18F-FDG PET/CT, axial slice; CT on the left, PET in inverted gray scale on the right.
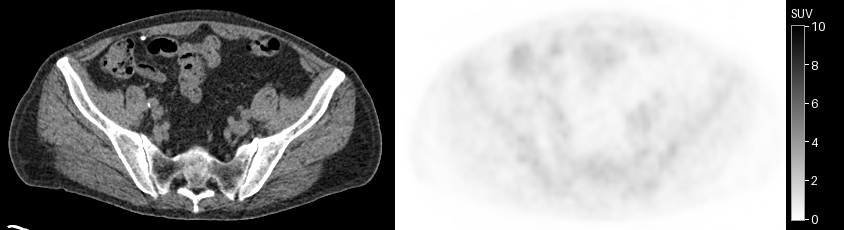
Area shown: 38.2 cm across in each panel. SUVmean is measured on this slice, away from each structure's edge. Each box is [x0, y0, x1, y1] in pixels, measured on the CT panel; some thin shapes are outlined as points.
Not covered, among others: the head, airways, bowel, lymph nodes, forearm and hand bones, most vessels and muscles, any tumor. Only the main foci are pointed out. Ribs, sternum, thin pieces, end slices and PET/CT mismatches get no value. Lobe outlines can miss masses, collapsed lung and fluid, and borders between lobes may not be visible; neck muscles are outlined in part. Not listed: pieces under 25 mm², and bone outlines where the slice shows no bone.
Pelvic level.
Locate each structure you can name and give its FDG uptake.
The left iliac artery is at [242, 109, 250, 117]. The right iliac artery is at [148, 98, 158, 106]. Left iliac vein, [231, 118, 249, 134], SUVmean about 1.4. Right iliac vein: [151, 106, 163, 118]. Left deep back muscles: [205, 196, 227, 209]. Right deep back muscles, [162, 192, 190, 208], SUVmean about 0.8. Left gluteus maximus outline 313,166 321,166 321,172 306,188 272,202 254,205 254,201 277,181: SUVmean about 0.6. Right gluteus maximus [53, 150, 143, 202]: SUVmean about 0.6. The left gluteus medius is at outline 347,95 352,99 352,123 343,143 310,162 274,175 280,161 294,147 327,125 339,101, SUVmean about 0.7. Right gluteus medius outline 45,90 55,96 77,126 118,156 119,168 87,152 56,145 43,137 39,129 39,104: SUVmean about 0.6. The left gluteus minimus is at outline 336,93 338,98 335,108 326,123 310,137 293,145 293,139 324,114. Right gluteus minimus, outline 57,75 75,105 101,130 106,141 100,140 68,111 54,88, SUVmean about 0.8. Left iliopsoas, [251, 73, 327, 132], SUVmean about 0.9. Right iliopsoas, [80, 73, 146, 126], SUVmean about 0.9. The left ilium is at outline 334,69 343,72 344,77 333,89 323,114 284,147 263,185 240,200 240,189 247,180 257,151 256,142 281,132 300,118 321,94, SUVmean about 1.3. Right ilium outline 63,56 78,75 90,100 123,129 141,138 152,195 136,185 107,133 76,105 67,79 57,66 57,61: SUVmean about 1.3. Sacrum [144, 139, 255, 209]: SUVmean about 1.4.